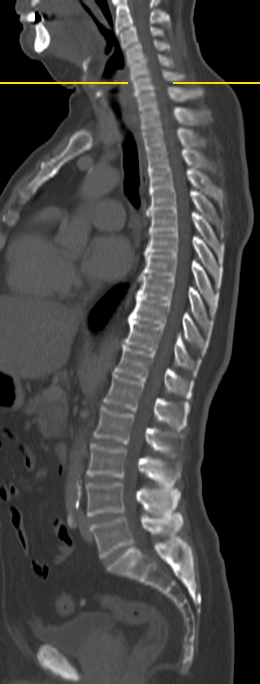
The yellow line on this side view shows where the following axial slice lies.
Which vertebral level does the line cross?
Level: C6.
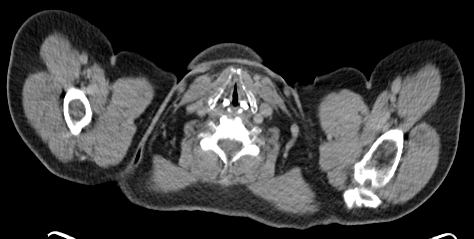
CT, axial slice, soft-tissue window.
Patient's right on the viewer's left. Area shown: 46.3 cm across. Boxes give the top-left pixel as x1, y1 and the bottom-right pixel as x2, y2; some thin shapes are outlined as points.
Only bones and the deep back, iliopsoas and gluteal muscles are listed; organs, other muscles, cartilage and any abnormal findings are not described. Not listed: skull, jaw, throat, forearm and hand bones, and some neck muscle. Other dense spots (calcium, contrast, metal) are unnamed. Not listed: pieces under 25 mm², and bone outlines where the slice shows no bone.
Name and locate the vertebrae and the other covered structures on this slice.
Anatomy:
- C6: outline 222,117 227,120 238,118 249,132 255,127 260,130 255,134 250,132 248,139 251,141 255,137 261,142 244,143 240,139 218,137 215,145 225,153 226,163 214,149 202,148 201,141 206,138 211,143 216,132 209,123 218,126 and x1=232 y1=146 x2=258 y2=160 and x1=199 y1=133 x2=205 y2=136
- Left clavicle: x1=343 y1=189 x2=354 y2=205
- Left humerus: x1=355 y1=129 x2=402 y2=189
- Right humerus: x1=64 y1=88 x2=90 y2=135
- Left scapula: x1=354 y1=185 x2=379 y2=206
- Left paraspinal muscles (part): x1=235 y1=157 x2=258 y2=182
- Right paraspinal muscles (part): x1=192 y1=152 x2=217 y2=177